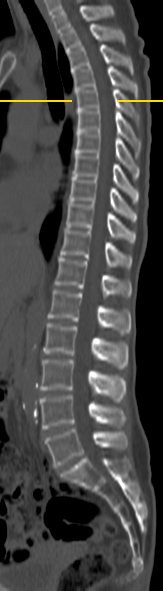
The yellow line on this side view shows where the following axial slice lies.
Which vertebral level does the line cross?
The line crosses the T5 vertebral body.
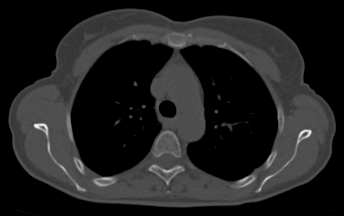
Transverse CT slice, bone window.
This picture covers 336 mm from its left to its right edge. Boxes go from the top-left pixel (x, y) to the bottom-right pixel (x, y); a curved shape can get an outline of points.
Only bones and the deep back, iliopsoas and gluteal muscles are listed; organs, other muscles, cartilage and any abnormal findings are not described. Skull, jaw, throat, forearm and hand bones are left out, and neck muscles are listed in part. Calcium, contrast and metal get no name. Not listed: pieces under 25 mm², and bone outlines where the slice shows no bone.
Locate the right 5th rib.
At (93, 177) to (115, 185).
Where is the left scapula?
At (258, 129) to (311, 190).
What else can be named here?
Left 3rd rib: (278, 106) to (283, 131)
Left 5th rib: (232, 176) to (255, 187)
Left 2nd rib: (219, 42) to (251, 64)
Left 4th rib: (266, 151) to (275, 168)
Right scapula: outline (36, 123) (46, 124) (52, 156) (83, 190) (78, 189) (54, 162) (47, 150) (46, 136) (42, 131) (34, 127)
Left deep back muscles: (173, 174) to (201, 193)
Right 3rd rib: (67, 115) to (72, 141)
Right 4th rib: (75, 157) to (83, 173)
T5 vertebra: (153, 131) to (180, 156) and (149, 165) to (184, 184)
Right deep back muscles: (133, 174) to (163, 191)
Sternum: (165, 33) to (190, 46)